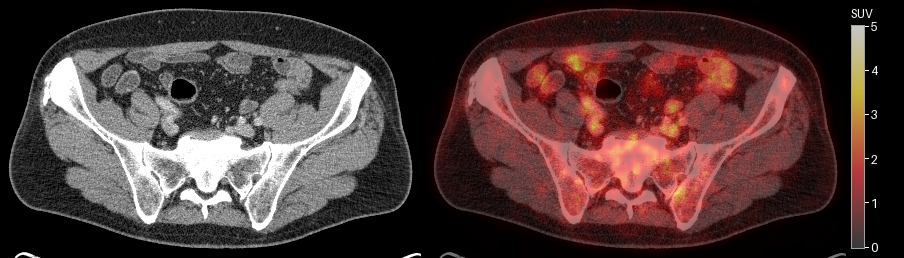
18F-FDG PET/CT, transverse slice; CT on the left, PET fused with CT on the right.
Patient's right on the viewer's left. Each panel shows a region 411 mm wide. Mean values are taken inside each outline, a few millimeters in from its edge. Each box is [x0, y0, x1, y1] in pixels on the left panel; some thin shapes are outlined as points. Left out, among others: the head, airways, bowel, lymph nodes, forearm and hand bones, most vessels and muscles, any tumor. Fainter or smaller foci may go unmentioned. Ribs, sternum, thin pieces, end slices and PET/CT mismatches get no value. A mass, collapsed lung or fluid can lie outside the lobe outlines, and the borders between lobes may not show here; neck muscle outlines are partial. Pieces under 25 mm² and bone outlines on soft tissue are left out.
Pelvis.
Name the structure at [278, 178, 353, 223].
Left gluteus maximus, SUVmean 0.6.
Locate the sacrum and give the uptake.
At [143, 138, 269, 198] and outline 184,188 193,188 204,201 216,195 218,190 225,190 229,200 218,200 216,203 207,204 204,217 201,209 203,205 199,201 197,203 191,198 181,198; SUVmean 1.8.
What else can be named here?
Left gluteus medius: outline 371,108 376,108 379,113 380,129 373,154 365,163 318,175 287,191 287,182 309,156 356,132; SUVmean 0.7
Right gluteus maximus: [66, 168, 131, 215]; SUVmean 0.6
Right deep back muscles: [163, 201, 199, 223]; SUVmean 1.0
Right iliac artery: [157, 98, 177, 114]
Right iliac vein: [161, 116, 177, 135]
Left iliac artery: [254, 118, 262, 126]
Left ilium: outline 355,67 370,78 356,117 342,131 312,146 297,161 277,196 271,220 262,229 255,229 246,201 254,185 267,171 272,158 270,144 294,144 316,135 325,127 334,117; SUVmean 1.5
Left iliopsoas: [258, 76, 346, 141]; SUVmean 0.8
Right gluteus medius: [43, 108, 125, 184]; SUVmean 0.7
Right iliopsoas: [83, 85, 157, 140]; SUVmean 0.8
Left iliac vein: [234, 124, 254, 137]
Right ilium: outline 66,58 74,65 83,101 94,118 120,138 142,144 143,166 156,179 163,195 159,211 151,223 146,223 138,214 132,185 115,148 49,98 44,103 44,88 47,86 44,82 55,65; SUVmean 1.4
Left deep back muscles: [210, 204, 243, 226]; SUVmean 1.2